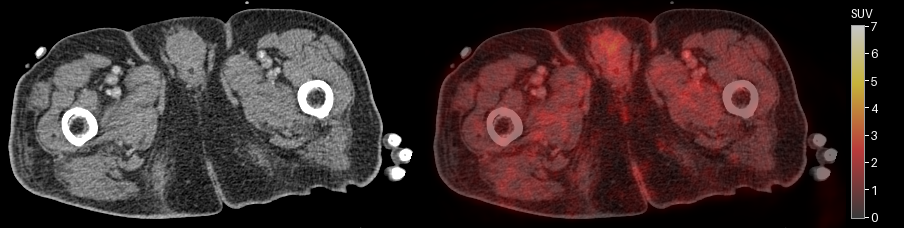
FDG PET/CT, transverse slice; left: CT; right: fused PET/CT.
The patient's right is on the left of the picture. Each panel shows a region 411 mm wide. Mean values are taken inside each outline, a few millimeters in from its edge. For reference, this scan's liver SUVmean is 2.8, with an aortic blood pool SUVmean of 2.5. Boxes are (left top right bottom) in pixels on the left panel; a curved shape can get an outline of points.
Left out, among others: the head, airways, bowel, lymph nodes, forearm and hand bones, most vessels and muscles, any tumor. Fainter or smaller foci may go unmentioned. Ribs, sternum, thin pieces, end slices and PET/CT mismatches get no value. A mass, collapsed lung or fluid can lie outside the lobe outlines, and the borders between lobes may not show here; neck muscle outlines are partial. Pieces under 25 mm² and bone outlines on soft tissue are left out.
Upper thighs.
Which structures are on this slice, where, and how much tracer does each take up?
| Structure | Location | Uptake |
|---|---|---|
| left gluteus maximus | (307 126 348 162) | mean SUV 0.9 |
| right gluteus maximus | (61 157 131 197) | mean SUV 1.3 |
| left femur | (297 80 332 118) | mean SUV 1.1 |
| right femur | (62 107 97 146) | mean SUV 1.2 |